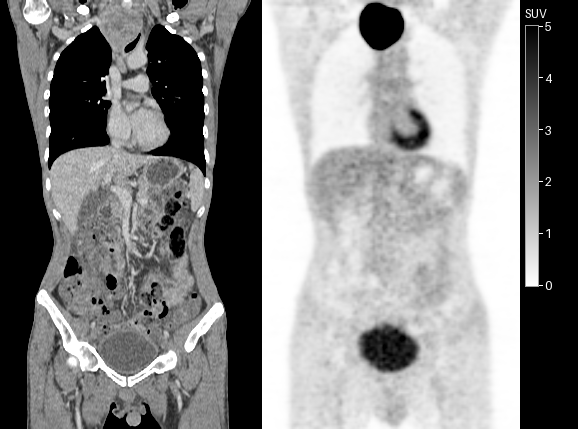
[18F]FDG PET/CT, coronal reformat; CT on the left, PET in inverted gray scale on the right.
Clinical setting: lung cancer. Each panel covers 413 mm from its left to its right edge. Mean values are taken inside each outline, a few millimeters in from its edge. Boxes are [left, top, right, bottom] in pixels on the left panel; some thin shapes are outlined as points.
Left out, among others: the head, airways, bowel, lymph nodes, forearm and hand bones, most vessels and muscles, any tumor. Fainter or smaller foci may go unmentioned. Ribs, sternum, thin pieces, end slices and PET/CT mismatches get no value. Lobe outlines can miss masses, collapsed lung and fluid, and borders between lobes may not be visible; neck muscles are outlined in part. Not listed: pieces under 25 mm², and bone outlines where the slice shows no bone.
The plane lies in the middle of the trunk.
On this slice:
Urinary bladder: [101, 333, 156, 374]; peak over SUV 5, where the scale ends
Gallbladder: [77, 193, 101, 224]; SUVmean about 1.1
Liver: [50, 146, 154, 233]; SUVmean about 1.9
Left lower lobe: [149, 114, 204, 173]; SUVmean about 0.3
Right lower lobe: [48, 111, 108, 166]; SUVmean about 0.2
Right middle lobe: [49, 94, 109, 128]; SUVmean about 0.3
Left upper lobe: [146, 26, 203, 123]; SUVmean about 0.3
Right upper lobe: [49, 28, 110, 102]; SUVmean about 0.3
Pancreas: [137, 180, 148, 203] and [112, 199, 125, 218] and [127, 189, 131, 192]; SUVmean about 1.8
Spleen: [189, 165, 202, 209]; SUVmean about 1.7
Stomach: [142, 155, 183, 188]; SUVmean about 1.2
Myocardium: outline 151,111 161,112 170,129 170,136 164,145 156,149 143,149 132,138 134,131 137,138 146,144 154,144 161,141 165,134 160,120 152,113 149,113; SUVmean about 3.8
Left atrium: [131, 109, 148, 130]; SUVmean about 1.7
Right atrium: [106, 107, 130, 141]; SUVmean about 1.7
Left ventricle: [135, 114, 164, 143]; SUVmean about 3.0
Aorta: [126, 52, 147, 68]; SUVmean about 1.6
Left external iliac artery: [163, 330, 168, 336]
Right iliac artery: [90, 322, 94, 327]
Left external iliac vein: [161, 335, 166, 347]
Right external iliac vein: [90, 328, 96, 338]
Inferior vena cava: [112, 139, 120, 147]
Portal and splenic vein: [110, 185, 131, 205] and [104, 174, 110, 183] and [137, 199, 145, 203]; SUVmean about 1.4
Pulmonary artery: [121, 75, 148, 93]; SUVmean about 1.9
Right gluteus medius: [34, 326, 40, 347]
Left gluteus minimus: [203, 320, 217, 353]
Right gluteus minimus: [43, 309, 55, 353]; SUVmean about 0.8
Left iliopsoas: outline 198,317 202,317 184,339 183,355 187,365 197,365 199,376 194,387 186,389 179,376 181,363 177,359 177,352 172,349 169,341 172,333; SUVmean about 0.8
Right iliopsoas: [59, 307, 87, 342] and [57, 373, 75, 392]; SUVmean about 0.9
Left acetabulum and pubic bone: outline 169,350 174,352 176,358 172,368 167,368 162,372 151,372 135,381 131,387 128,385 128,377 138,373 158,356 166,354; SUVmean about 1.1
Left ilium: outline 218,302 221,303 223,309 220,316 209,324 205,332 198,335 192,349 187,351 184,345 193,328 209,312 212,305; SUVmean about 1.2
Right hip bone: outline 41,288 45,290 49,299 67,322 77,342 87,343 94,348 101,361 107,367 125,378 125,385 116,383 101,368 97,370 82,370 77,358 63,346 59,330 45,305 38,302 37,296; SUVmean about 0.9
Left clavicle: [167, 13, 177, 21]; SUVmean about 0.6
Right clavicle: [77, 6, 87, 14]
Right femur: [68, 354, 77, 366]
Right humerus: [23, 0, 49, 23]; SUVmean about 0.5
Right ribs: [81, 24, 90, 33] and [67, 37, 73, 44] and [54, 54, 58, 61] and [48, 71, 52, 80] and [45, 90, 49, 98] and [45, 107, 48, 117] and [46, 127, 50, 136] and [45, 148, 48, 160] and [46, 178, 49, 188] and [53, 210, 59, 218]
Left ribs: [165, 26, 175, 33] and [184, 37, 190, 42] and [198, 52, 203, 61] and [201, 69, 206, 78] and [202, 88, 206, 95] and [204, 105, 207, 115] and [203, 126, 207, 136] and [204, 150, 208, 162] and [205, 178, 209, 186] and [198, 208, 203, 214]
An area of increased uptake lies in the chest, near the midline, next to the right upper lobe, covering [96, 2, 141, 50]; peak over SUV 5, where the scale ends.